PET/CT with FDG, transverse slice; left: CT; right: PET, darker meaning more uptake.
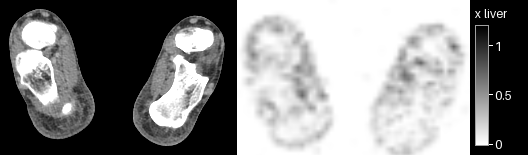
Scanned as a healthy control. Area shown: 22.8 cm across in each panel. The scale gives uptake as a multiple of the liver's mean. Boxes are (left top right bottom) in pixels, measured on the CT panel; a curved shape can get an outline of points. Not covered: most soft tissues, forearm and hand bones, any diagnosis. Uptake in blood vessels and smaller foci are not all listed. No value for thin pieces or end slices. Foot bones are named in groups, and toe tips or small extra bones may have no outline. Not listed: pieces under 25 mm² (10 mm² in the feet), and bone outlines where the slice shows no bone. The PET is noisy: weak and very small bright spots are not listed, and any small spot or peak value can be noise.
The slice passes through the ankles or feet.
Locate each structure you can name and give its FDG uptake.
Outlined structures:
- Left tarsal bones: (150 28 212 126); about 0.1 x liver
- Right tarsal bones: (17 20 59 105) and (61 102 72 114); about 0.1 x liver